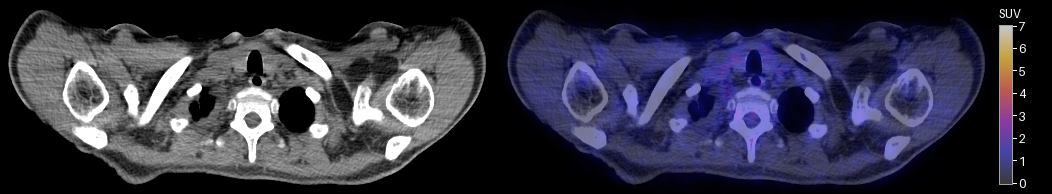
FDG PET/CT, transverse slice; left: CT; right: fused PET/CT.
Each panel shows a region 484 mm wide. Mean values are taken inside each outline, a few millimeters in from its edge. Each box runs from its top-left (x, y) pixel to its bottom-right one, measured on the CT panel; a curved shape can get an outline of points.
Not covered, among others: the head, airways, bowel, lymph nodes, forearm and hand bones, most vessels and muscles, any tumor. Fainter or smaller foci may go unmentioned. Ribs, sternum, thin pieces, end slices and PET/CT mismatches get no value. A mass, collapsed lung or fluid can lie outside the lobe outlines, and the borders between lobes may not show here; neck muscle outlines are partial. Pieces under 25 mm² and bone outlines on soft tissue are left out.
Lower neck and top of the chest.
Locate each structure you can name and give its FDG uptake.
Structures:
Left upper lobe: (281, 88) to (312, 130); SUVmean 0.3
Right upper lobe: (190, 96) to (212, 118)
Left thyroid lobe: (255, 45) to (276, 73)
Right thyroid lobe: (234, 45) to (254, 72)
Left deep back muscles: (258, 134) to (286, 162); SUVmean 0.7
Right deep back muscles: (215, 131) to (246, 159); SUVmean 0.8
Left clavicle: outline (293, 44) (320, 58) (330, 72) (329, 80) (325, 80) (286, 50); SUVmean 0.7
Right clavicle: outline (187, 56) (191, 58) (189, 63) (151, 117) (141, 125) (131, 125) (130, 121) (147, 106) (169, 68); SUVmean 0.8
Left humerus: (385, 68) to (433, 126); SUVmean 0.7
Right humerus: (63, 61) to (108, 123); SUVmean 0.7
Left scapula: (351, 89) to (387, 125) and (386, 135) to (410, 159); SUVmean 1.1
Right scapula: (75, 113) to (119, 148) and (122, 86) to (139, 119); SUVmean 0.7
Vertebrae (parts of two levels): (238, 88) to (271, 99) and (230, 102) to (272, 161); SUVmean 1.5
Right ribs: (187, 85) to (200, 96) and (171, 119) to (188, 131)
Left ribs: (306, 88) to (318, 102) and (272, 101) to (277, 110) and (309, 125) to (326, 138)